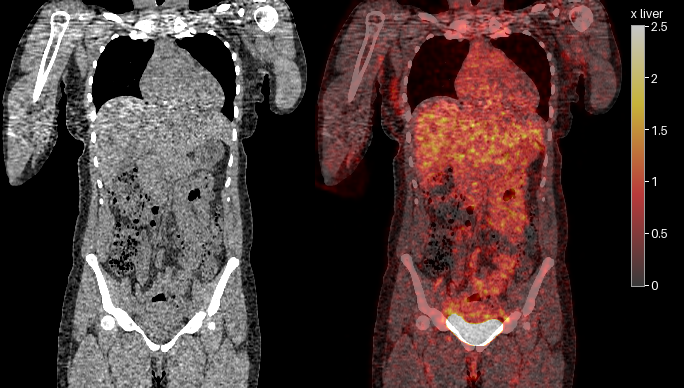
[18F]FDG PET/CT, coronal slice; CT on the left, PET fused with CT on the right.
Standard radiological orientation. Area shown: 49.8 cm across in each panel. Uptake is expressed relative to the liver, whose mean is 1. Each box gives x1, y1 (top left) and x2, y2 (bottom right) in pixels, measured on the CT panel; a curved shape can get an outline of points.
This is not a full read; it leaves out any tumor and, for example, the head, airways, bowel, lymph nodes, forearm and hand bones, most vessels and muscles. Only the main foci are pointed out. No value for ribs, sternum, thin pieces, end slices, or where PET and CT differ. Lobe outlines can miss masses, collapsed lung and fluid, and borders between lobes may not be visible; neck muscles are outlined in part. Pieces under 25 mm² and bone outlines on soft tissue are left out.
The plane lies in the front part of the trunk.
Structures:
Bladder: x1=142 y1=327 x2=177 y2=339; peak above the display maximum of 2.5 x liver
Gallbladder: x1=116 y1=154 x2=135 y2=173; about 1.0 x liver
Liver: x1=97 y1=98 x2=227 y2=186; mean uptake on this slice 1.0 times the whole liver's mean
Lower lobe of the left lung: x1=222 y1=111 x2=228 y2=116
Lower lobe of the right lung: x1=95 y1=98 x2=108 y2=110
Middle lobe of the right lung: x1=92 y1=67 x2=143 y2=103; about 0.2 x liver
Upper lobe of the left lung: outline 202,34 216,38 230,54 232,66 234,67 235,88 234,99 232,100 232,118 228,118 228,114 222,110 225,103 225,95 221,83 211,72 200,65 187,50 182,49 176,43 176,41 183,41 186,38 191,40; about 0.2 x liver
Upper lobe of the right lung: x1=97 y1=38 x2=153 y2=69; about 0.2 x liver
Pancreas: x1=138 y1=157 x2=184 y2=186; about 0.8 x liver
Stomach with its contents: x1=194 y1=135 x2=223 y2=169; about 0.9 x liver
Left lobe of the thyroid: x1=161 y1=0 x2=168 y2=8
Right lobe of the thyroid: x1=152 y1=0 x2=160 y2=8
Heart muscle: outline 189,66 200,67 214,76 224,95 224,101 221,106 214,110 194,109 182,99 174,84 175,82 180,82 191,99 203,108 216,107 220,99 217,86 209,75 196,72 185,78 181,77 180,70; about 0.7 x liver
Right atrium: x1=139 y1=64 x2=165 y2=100; about 0.8 x liver
Left ventricle: x1=176 y1=73 x2=219 y2=107; about 0.7 x liver
Right ventricle: x1=157 y1=81 x2=195 y2=112; about 0.9 x liver
Aorta: x1=154 y1=44 x2=173 y2=75; about 0.9 x liver
Left external iliac artery: x1=188 y1=300 x2=191 y2=305
Right external iliac artery: x1=131 y1=296 x2=134 y2=302
Left external iliac or femoral vein: x1=186 y1=306 x2=191 y2=317
Right external iliac or femoral vein: x1=130 y1=303 x2=134 y2=312
Pulmonary trunk: x1=174 y1=50 x2=189 y2=68; about 1.0 x liver
Left gluteus medius: x1=225 y1=271 x2=243 y2=326; about 0.3 x liver
Right gluteus medius: x1=73 y1=272 x2=89 y2=327; about 0.2 x liver
Left gluteus minimus: x1=221 y1=277 x2=232 y2=308 and x1=227 y1=316 x2=231 y2=327; about 0.3 x liver
Right gluteus minimus: x1=89 y1=268 x2=99 y2=311; about 0.2 x liver
Left iliopsoas muscle: x1=192 y1=269 x2=223 y2=309 and x1=202 y1=331 x2=221 y2=355; about 0.3 x liver
Right iliopsoas muscle: x1=102 y1=271 x2=129 y2=309 and x1=100 y1=334 x2=111 y2=350; about 0.4 x liver
Left iliac bone: outline 231,258 237,259 238,264 229,272 218,300 219,304 211,314 208,312 208,307 211,304 216,288 222,280 227,261; about 0.4 x liver
Left acetabulum and pubis: outline 198,312 203,312 204,315 196,330 191,333 186,333 185,331 181,333 172,346 166,352 163,352 161,346 172,340 180,329 185,327; about 0.8 x liver
Right pelvic bone: outline 89,253 95,256 97,268 105,284 111,305 123,310 130,320 141,329 144,336 152,343 157,344 158,349 150,349 141,333 137,330 125,330 120,326 117,318 103,308 95,271 86,261 86,256; about 0.7 x liver
Left clavicle: x1=174 y1=18 x2=185 y2=31 and x1=217 y1=4 x2=228 y2=12; about 0.5 x liver
Right clavicle: x1=134 y1=19 x2=150 y2=33 and x1=104 y1=13 x2=120 y2=21; about 0.7 x liver
Left femur: x1=207 y1=321 x2=214 y2=330
Right femur: x1=101 y1=313 x2=114 y2=330
Left humerus: x1=254 y1=4 x2=277 y2=31; about 0.4 x liver
Right humerus: outline 56,10 64,10 69,16 69,21 59,41 52,65 48,70 37,99 32,101 38,70 51,31 51,15; about 0.3 x liver
Left scapula: x1=254 y1=0 x2=265 y2=5 and x1=238 y1=9 x2=243 y2=15
Right ribs: x1=130 y1=31 x2=138 y2=39 and x1=112 y1=35 x2=118 y2=39 and x1=100 y1=47 x2=103 y2=52 and x1=93 y1=61 x2=96 y2=68 and x1=89 y1=76 x2=92 y2=84 and x1=87 y1=94 x2=91 y2=101 and x1=91 y1=111 x2=95 y2=121 and x1=91 y1=133 x2=95 y2=142 and x1=94 y1=157 x2=97 y2=166 and x1=98 y1=180 x2=101 y2=186 and x1=100 y1=199 x2=101 y2=203
Left ribs: x1=185 y1=28 x2=195 y2=36 and x1=208 y1=31 x2=214 y2=34 and x1=224 y1=42 x2=228 y2=47 and x1=231 y1=53 x2=235 y2=60 and x1=235 y1=66 x2=238 y2=75 and x1=236 y1=85 x2=239 y2=94 and x1=233 y1=107 x2=237 y2=116 and x1=232 y1=129 x2=235 y2=140 and x1=229 y1=155 x2=231 y2=166 and x1=225 y1=179 x2=229 y2=185
Increased uptake in or close to the bladder lies at x1=131 y1=313 x2=187 y2=345; peak above the display maximum of 2.5 x liver. The bladder's area of uptake on PET is larger than its outline on the CT.